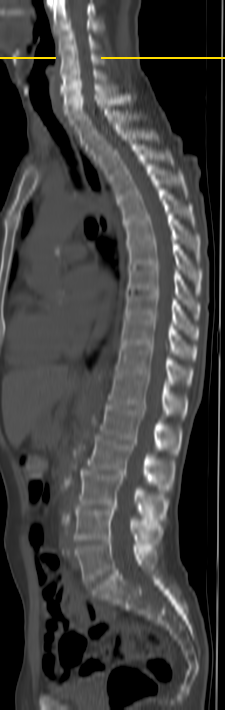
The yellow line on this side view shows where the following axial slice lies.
The slice is at C4.
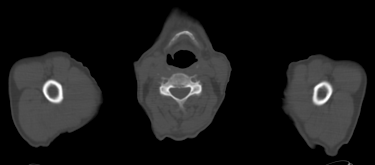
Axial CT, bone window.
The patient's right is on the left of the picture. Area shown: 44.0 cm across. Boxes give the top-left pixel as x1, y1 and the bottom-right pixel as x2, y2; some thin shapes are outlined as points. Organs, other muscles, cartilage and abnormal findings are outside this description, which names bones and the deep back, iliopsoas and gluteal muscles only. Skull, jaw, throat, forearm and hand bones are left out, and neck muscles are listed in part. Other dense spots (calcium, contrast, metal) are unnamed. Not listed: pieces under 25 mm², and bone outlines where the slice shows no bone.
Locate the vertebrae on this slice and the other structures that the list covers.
On this slice:
- C4 vertebra: x1=159 y1=73 x2=201 y2=110
- Left humerus: x1=312 y1=81 x2=332 y2=105
- Right humerus: x1=42 y1=79 x2=62 y2=103